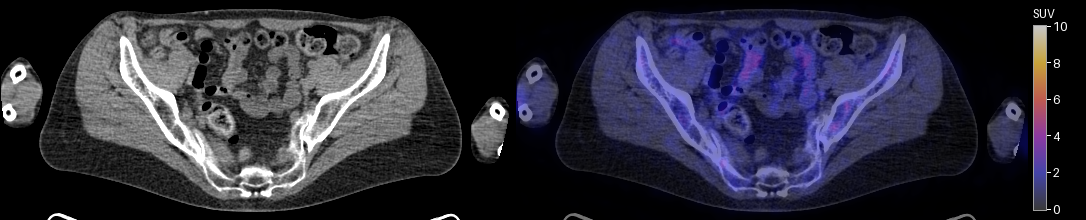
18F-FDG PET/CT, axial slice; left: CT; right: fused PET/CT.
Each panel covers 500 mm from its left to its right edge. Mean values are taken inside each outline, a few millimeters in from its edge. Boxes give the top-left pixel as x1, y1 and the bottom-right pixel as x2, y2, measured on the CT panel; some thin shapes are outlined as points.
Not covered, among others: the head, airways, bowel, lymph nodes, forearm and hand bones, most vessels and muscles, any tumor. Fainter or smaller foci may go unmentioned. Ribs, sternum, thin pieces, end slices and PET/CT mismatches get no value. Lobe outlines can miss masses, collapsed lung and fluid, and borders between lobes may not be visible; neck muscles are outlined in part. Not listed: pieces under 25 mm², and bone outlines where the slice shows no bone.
The slice passes through the pelvis.
Anatomy and uptake:
- Left external iliac vein: x1=301 y1=75 x2=314 y2=90
- Left gluteus maximus: outline 400,118 408,121 405,133 352,151 319,176 308,177 312,164 341,137 363,127; SUVmean 0.7
- Right gluteus maximus: outline 86,111 156,138 196,164 216,193 198,187 185,174 150,151 92,133 84,125 83,112; SUVmean 0.8
- Left gluteus medius: outline 409,41 417,47 422,63 424,90 419,103 404,113 368,120 337,133 341,121 401,79; SUVmean 0.8
- Right gluteus medius: outline 95,35 102,38 100,68 103,79 118,97 156,124 160,136 147,133 131,123 109,119 81,102 78,72 86,44; SUVmean 0.8
- Left gluteus minimus: outline 395,38 404,40 407,45 393,85 367,102 352,105 385,76 389,44; SUVmean 1.0
- Right gluteus minimus: outline 111,34 116,40 117,70 142,101 143,108 126,99 104,71 104,44; SUVmean 0.9
- Left iliopsoas: outline 375,32 380,32 380,40 364,73 342,90 331,93 318,90 309,76 312,61 331,57 340,66 345,66 368,50; SUVmean 1.0
- Right iliopsoas: outline 127,24 133,26 134,39 147,57 163,61 178,49 190,55 187,73 173,90 161,88 141,70 134,44 127,34; SUVmean 1.3
- Left ilium: outline 386,34 388,46 384,76 357,97 340,114 327,136 309,151 303,137 308,115 314,113 324,95 342,91 365,73; SUVmean 2.0
- Right ilium: outline 121,37 130,41 143,74 173,95 180,122 199,146 199,162 167,139 149,107 124,79 120,71; SUVmean 1.8
- Sacrum: outline 299,118 306,121 302,130 301,153 305,172 289,188 273,186 270,195 264,196 257,186 252,186 248,195 243,197 239,188 221,191 209,180 200,161 201,144 196,132 202,135 209,147 213,164 228,178 235,179 244,168 255,167 266,167 270,174 281,175 296,164 295,153 289,148 291,128; SUVmean 1.4